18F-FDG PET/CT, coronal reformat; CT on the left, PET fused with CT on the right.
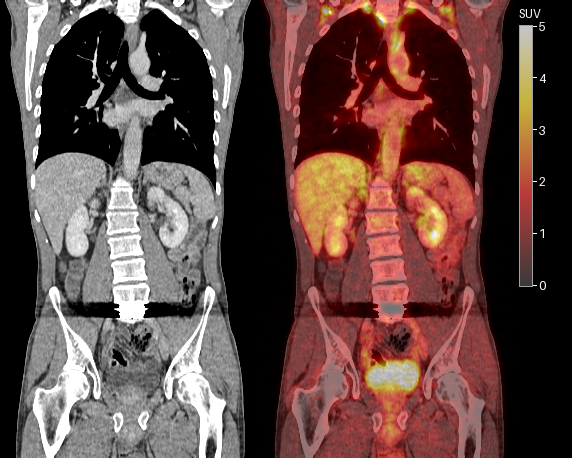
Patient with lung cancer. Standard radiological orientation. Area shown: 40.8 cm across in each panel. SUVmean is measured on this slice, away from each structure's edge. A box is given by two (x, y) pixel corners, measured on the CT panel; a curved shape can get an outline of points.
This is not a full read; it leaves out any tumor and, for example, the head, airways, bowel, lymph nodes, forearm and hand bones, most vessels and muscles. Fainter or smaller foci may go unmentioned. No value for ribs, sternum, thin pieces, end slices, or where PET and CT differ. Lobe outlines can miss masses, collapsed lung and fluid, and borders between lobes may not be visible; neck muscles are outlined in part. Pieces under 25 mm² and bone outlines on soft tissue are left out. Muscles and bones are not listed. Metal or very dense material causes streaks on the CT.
The plane lies in the middle of the trunk.
Outlined structures:
- Left adrenal gland: (142, 176)-(147, 183)
- Right adrenal gland: (96, 169)-(105, 187)
- Urinary bladder: (107, 364)-(158, 391); peak above SUV 5, the top of the scale
- Left kidney: (147, 188)-(187, 247); SUVmean 3.1, similar to the liver
- Right kidney: (66, 205)-(88, 254) and (92, 201)-(96, 204); SUVmean 2.8, similar to the liver
- Liver: (36, 154)-(105, 254); SUVmean 3.0
- Left lower lobe: (141, 109)-(215, 185); SUVmean 0.7, well below the liver
- Right lower lobe: (35, 94)-(119, 166); SUVmean 0.7, well below the liver
- Right middle lobe: (42, 88)-(90, 97)
- Left upper lobe: (142, 11)-(212, 119); SUVmean 0.6, well below the liver
- Right upper lobe: (42, 9)-(122, 91); SUVmean 0.6, well below the liver
- Pancreas: (179, 191)-(187, 207)
- Spleen: (178, 163)-(213, 219); SUVmean 2.0, below the liver
- Stomach: (144, 161)-(183, 187); SUVmean 2.7, similar to the liver
- Left atrium: (111, 105)-(134, 123)
- Aorta: (123, 118)-(140, 179) and (130, 53)-(149, 74); SUVmean 2.2, below the liver
- Left iliac vein: outline (149, 315) (156, 319) (157, 326) (164, 336) (168, 349) (166, 359) (161, 358) (160, 336) (157, 330) (149, 326) (145, 320); SUVmean 1.8, below the liver
- Right iliac vein: (101, 317)-(110, 341)
- Pulmonary artery: (141, 75)-(156, 89); SUVmean 2.2, below the liver
Increased uptake in or close to the left kidney lies at (171, 231)-(178, 237); peak above SUV 5, the top of the scale.
A focus of increased uptake lies in the chest, near the midline, next to the spine and the right upper lobe, at (117, 15)-(124, 25); peak above SUV 5, the top of the scale. There is a focus of increased uptake in the lower neck or upper chest, right of the midline (peak above SUV 5, the top of the scale), at (63, 8)-(70, 12). A focus of increased uptake lies in the chest, left of the midline, at (134, 41)-(139, 50); peak SUV 4.7 in this picture. There is a focus of increased uptake in the lower neck, right of the midline, next to a right rib and the right upper lobe (peak SUV 4.6 in this picture), at (104, 6)-(108, 10). A focus of increased uptake lies in the lower neck or upper chest, left of the midline, at (183, 9)-(185, 12); peak SUV 4.1 in this picture. At the edge of a vertebra, degenerative change or muscle can take up FDG; infection, inflammation or a tumor can look the same.